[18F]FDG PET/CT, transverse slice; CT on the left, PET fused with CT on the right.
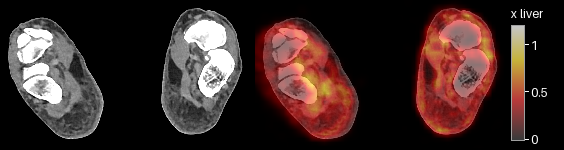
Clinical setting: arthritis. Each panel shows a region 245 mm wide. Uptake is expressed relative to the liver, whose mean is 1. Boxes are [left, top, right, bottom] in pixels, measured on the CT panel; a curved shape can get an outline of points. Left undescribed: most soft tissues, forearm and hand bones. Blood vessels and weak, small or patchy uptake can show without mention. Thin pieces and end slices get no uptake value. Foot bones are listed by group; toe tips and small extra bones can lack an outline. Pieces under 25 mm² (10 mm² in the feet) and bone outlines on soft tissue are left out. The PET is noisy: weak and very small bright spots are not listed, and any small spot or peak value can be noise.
The slice passes through the ankles or feet.
Left tarsal bones [185, 19, 233, 98]: mean uptake 0.2 times the liver's. Right tarsal bones [16, 27, 61, 104]: mean uptake 0.3 times the liver's.